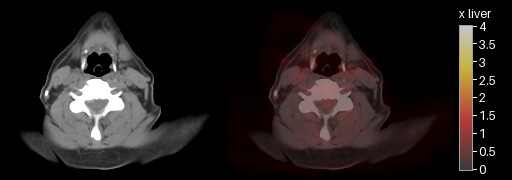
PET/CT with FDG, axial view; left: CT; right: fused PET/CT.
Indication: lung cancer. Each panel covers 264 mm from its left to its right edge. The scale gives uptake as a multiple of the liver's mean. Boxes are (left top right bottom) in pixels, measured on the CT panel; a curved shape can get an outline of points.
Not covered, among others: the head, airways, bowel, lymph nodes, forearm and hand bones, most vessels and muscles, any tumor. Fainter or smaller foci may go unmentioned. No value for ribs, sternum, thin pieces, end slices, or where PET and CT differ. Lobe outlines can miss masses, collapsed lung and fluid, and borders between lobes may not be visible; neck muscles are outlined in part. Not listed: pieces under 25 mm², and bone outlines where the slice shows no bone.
The slice passes through the middle of the neck.
Left deep back muscles (part): (105 121 119 137). The right deep back muscles (part) are at (77 128 82 134). Cervical vertebrae (parts of three levels) at (88 79 105 85) and (70 86 123 118) and (91 125 99 139).